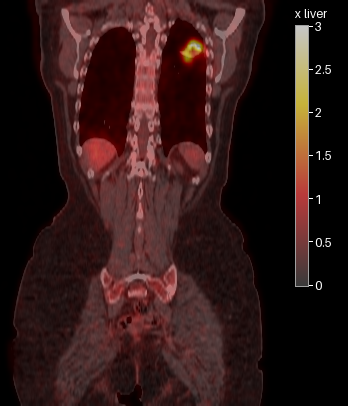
[18F]FDG PET/CT, coronal reformat; PET fused with CT.
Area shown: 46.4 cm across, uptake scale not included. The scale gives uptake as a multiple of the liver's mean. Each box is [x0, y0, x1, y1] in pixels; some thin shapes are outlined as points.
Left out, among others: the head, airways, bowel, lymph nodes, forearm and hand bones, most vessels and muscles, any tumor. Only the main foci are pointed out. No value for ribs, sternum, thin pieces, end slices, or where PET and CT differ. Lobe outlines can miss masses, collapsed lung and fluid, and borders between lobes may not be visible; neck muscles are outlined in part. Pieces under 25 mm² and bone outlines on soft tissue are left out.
The plane lies in the back part of the trunk.
| Structure | Location | Uptake |
|---|---|---|
| left kidney | [176, 162, 181, 171] | - |
| liver | [83, 137, 115, 168] | here 1.0 times the whole liver's mean |
| left lower lobe | [159, 47, 206, 152] | mean uptake 0.3 times the liver's |
| right lower lobe | [80, 56, 134, 152] | mean uptake 0.3 times the liver's |
| left upper lobe | [166, 19, 202, 52] and [199, 56, 205, 65] | mean uptake 0.3 times the liver's |
| right upper lobe | [89, 28, 134, 68] | mean uptake 0.3 times the liver's |
| spleen | [179, 144, 203, 168] | mean uptake 0.7 times the liver's |
| left deep back muscles | [141, 169, 176, 274] and [152, 0, 170, 18] | mean uptake 0.3 times the liver's |
| right deep back muscles | [102, 172, 137, 280] and [126, 0, 143, 21] | mean uptake 0.3 times the liver's |
| left gluteus maximus | [164, 275, 224, 405] | mean uptake 0.2 times the liver's |
| right gluteus maximus | [57, 278, 115, 399] | mean uptake 0.2 times the liver's |
| left ilium | [164, 265, 175, 299] | mean uptake 0.7 times the liver's |
| right ilium | [100, 269, 110, 286] | - |
| sacrum | [108, 272, 167, 302] | mean uptake 0.7 times the liver's |
| left scapula | outline 237,9 244,9 244,15 236,25 233,33 229,33 226,37 222,71 219,80 215,80 221,68 223,55 223,41 215,33 215,28 217,31 226,31 233,21 | mean uptake 0.4 times the liver's |
| right scapula | outline 62,9 66,9 68,12 69,24 76,34 85,34 86,31 89,31 88,36 83,37 78,47 77,77 74,77 77,58 76,44 74,37 65,24 | - |
| vertebrae (parts of 14 levels) | [146, 3, 152, 15] and [144, 12, 159, 24] and [131, 22, 148, 30] and [154, 22, 165, 30] and [141, 31, 145, 49] and [155, 34, 159, 49] and [138, 50, 156, 65] and [135, 66, 154, 77] and [135, 78, 154, 90] and [133, 91, 154, 105] and [135, 106, 154, 118] and [134, 122, 139, 130] and [148, 122, 153, 130] and [131, 134, 136, 149] and [147, 137, 155, 152] and [127, 153, 150, 177] and [149, 153, 155, 168] and [127, 175, 130, 180] and [152, 175, 154, 180] and [138, 181, 142, 199] and [136, 203, 142, 218] | mean uptake 0.7 times the liver's |
| right ribs | [102, 22, 129, 30] and [133, 31, 139, 40] and [89, 37, 98, 46] and [136, 44, 141, 52] and [84, 53, 90, 61] and [81, 69, 85, 77] and [77, 84, 82, 93] and [75, 100, 80, 111] and [130, 116, 134, 124] and [73, 122, 78, 133] and [127, 134, 131, 140] and [76, 144, 81, 155] and [88, 169, 92, 177] and [102, 172, 109, 180] | - |
| left ribs | [168, 22, 173, 27] and [197, 22, 204, 30] and [160, 34, 166, 43] and [206, 37, 211, 46] and [157, 47, 161, 55] and [207, 50, 213, 58] and [157, 59, 159, 68] and [207, 66, 211, 77] and [206, 84, 211, 96] and [205, 103, 209, 115] and [155, 103, 157, 111] and [155, 116, 158, 127] and [207, 125, 211, 136] and [155, 137, 160, 143] and [206, 153, 210, 161] and [168, 166, 170, 171] and [193, 178, 199, 183] | - |
Focal uptake in the left lung field, in or next to the left upper lobe, at [182, 41, 203, 61]: peak above 3 times the liver's mean, the top of the scale.